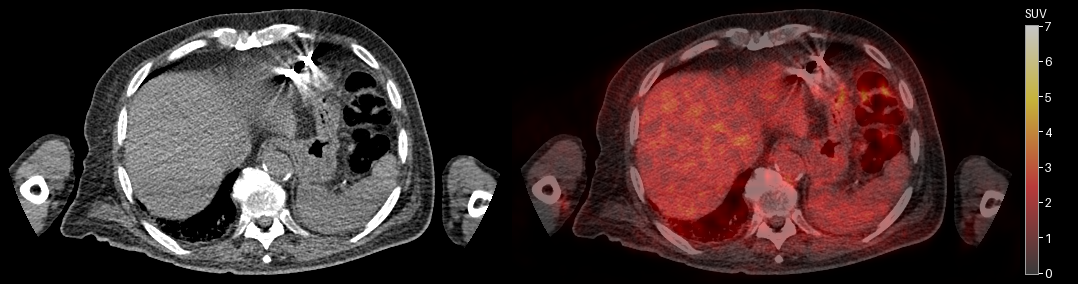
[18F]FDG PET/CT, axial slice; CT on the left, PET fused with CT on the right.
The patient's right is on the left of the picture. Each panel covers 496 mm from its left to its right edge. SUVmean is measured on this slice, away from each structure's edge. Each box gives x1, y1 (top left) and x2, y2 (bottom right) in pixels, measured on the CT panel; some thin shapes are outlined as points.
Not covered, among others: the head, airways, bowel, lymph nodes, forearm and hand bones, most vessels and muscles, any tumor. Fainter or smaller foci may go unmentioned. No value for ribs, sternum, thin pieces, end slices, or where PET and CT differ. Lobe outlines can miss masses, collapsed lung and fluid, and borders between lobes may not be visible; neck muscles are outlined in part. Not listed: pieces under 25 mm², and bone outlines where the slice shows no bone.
Level of the lung bases and upper abdomen.
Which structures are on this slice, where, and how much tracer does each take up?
Structures:
- Liver: x1=125 y1=74 x2=242 y2=219; SUVmean 2.3
- Right lower lobe: outline 233,172 236,177 229,197 235,214 219,237 208,240 206,233 204,240 200,237 190,241 180,232 178,237 181,238 176,238 161,229 166,224 159,224 157,220 162,218 179,224 206,209 222,181; SUVmean 1.4
- Right middle lobe: x1=146 y1=69 x2=162 y2=79
- Spleen: x1=296 y1=155 x2=396 y2=231; SUVmean 1.8
- Stomach: x1=293 y1=97 x2=341 y2=182; SUVmean 1.9
- Right ventricle: x1=279 y1=66 x2=293 y2=76
- Aorta: x1=262 y1=150 x2=293 y2=179; SUVmean 1.9
- Inferior vena cava: x1=220 y1=140 x2=250 y2=168; SUVmean 2.2
- Left deep back muscles: x1=273 y1=238 x2=321 y2=259; SUVmean 1.0
- Right deep back muscles: x1=217 y1=241 x2=261 y2=260; SUVmean 0.8
- Left humerus: x1=468 y1=190 x2=491 y2=216; SUVmean 0.6
- Right humerus: x1=20 y1=176 x2=48 y2=203; SUVmean 0.7
- Sternum: x1=235 y1=31 x2=264 y2=49
- Vertebrae (parts of three levels): x1=243 y1=176 x2=284 y2=203 and x1=271 y1=220 x2=281 y2=228 and x1=248 y1=224 x2=258 y2=230 and x1=245 y1=227 x2=282 y2=248 and x1=263 y1=255 x2=270 y2=262
- Right ribs: x1=170 y1=51 x2=178 y2=59 and x1=128 y1=64 x2=150 y2=96 and x1=119 y1=110 x2=125 y2=145 and x1=119 y1=167 x2=132 y2=202 and x1=236 y1=215 x2=246 y2=234 and outline 146,224 175,241 180,249 189,251 189,253 176,253 163,245 146,230
- Left ribs: x1=354 y1=46 x2=378 y2=68 and x1=387 y1=81 x2=399 y2=108 and x1=399 y1=130 x2=406 y2=162 and outline 397,187 398,196 383,220 380,220 363,236 350,240 367,228 367,224 382,210 and x1=282 y1=210 x2=307 y2=235